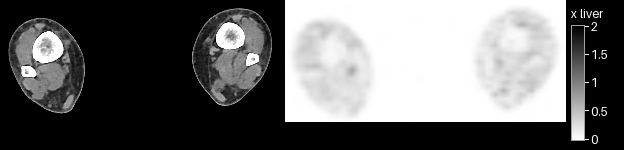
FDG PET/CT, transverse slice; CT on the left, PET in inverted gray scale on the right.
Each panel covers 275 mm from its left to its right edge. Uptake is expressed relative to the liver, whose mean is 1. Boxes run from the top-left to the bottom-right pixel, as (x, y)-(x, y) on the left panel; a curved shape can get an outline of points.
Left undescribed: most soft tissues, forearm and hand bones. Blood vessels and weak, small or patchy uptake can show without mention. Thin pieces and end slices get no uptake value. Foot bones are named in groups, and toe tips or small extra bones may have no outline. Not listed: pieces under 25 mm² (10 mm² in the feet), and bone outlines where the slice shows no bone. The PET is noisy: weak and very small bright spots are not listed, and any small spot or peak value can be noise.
The slice passes through the lower legs.
Outlined structures:
- Left fibula: (246, 52)-(258, 65)
- Right fibula: (21, 65)-(36, 76)
- Left tibia: (216, 22)-(245, 48); mean uptake 0.1 times the liver's
- Right tibia: (32, 31)-(63, 62); mean uptake 0.1 times the liver's